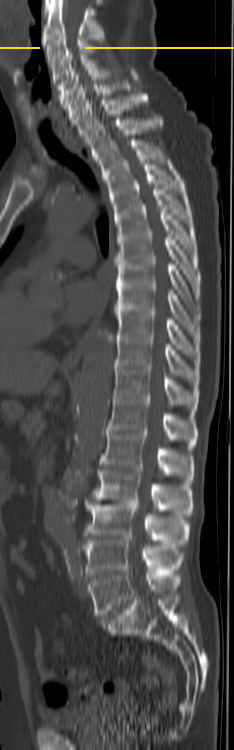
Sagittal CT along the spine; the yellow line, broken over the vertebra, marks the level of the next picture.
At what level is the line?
The line crosses the C3 vertebral body.
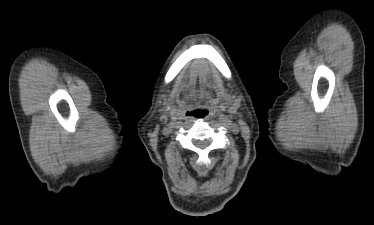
Axial CT, soft-tissue window.
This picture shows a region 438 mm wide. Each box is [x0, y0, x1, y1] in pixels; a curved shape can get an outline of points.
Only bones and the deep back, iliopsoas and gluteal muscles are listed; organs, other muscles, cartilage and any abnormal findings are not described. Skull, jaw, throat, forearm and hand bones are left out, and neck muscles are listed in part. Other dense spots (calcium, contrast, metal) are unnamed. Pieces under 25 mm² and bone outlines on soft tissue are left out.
C3 vertebra at [176, 120, 228, 164]. Left humerus: [312, 66, 334, 111]. Right humerus at [50, 90, 77, 131].